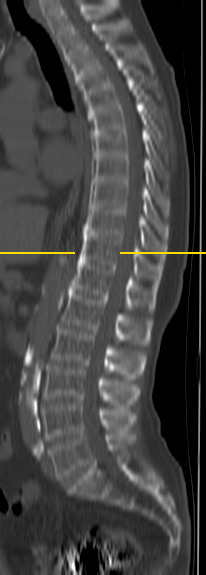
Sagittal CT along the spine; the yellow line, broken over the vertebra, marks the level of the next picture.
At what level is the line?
The slice is at T11.
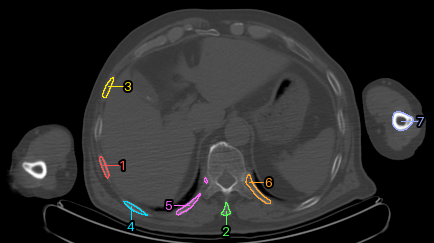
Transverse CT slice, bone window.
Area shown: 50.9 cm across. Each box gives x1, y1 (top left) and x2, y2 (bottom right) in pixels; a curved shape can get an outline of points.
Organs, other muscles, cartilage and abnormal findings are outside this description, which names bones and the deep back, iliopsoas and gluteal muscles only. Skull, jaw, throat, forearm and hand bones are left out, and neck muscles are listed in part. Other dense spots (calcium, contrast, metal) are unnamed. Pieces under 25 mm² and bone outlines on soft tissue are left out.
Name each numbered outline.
1: right 9th rib
2: T10 vertebra
3: right 7th rib
4: right 10th rib
5: right 11th rib
6: left 11th rib
7: left humerus
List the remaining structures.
T11 vertebra: x1=205 y1=142 x2=251 y2=198
Left 6th rib: x1=298 y1=48 x2=311 y2=60
Left 7th rib: x1=327 y1=72 x2=340 y2=94
Left 8th rib: x1=338 y1=111 x2=344 y2=133
Left 9th rib: x1=331 y1=155 x2=340 y2=179
Left 10th rib: x1=295 y1=197 x2=319 y2=210
Right 8th rib: x1=95 y1=118 x2=101 y2=139
Sternum: x1=209 y1=29 x2=215 y2=34
Right humerus: x1=22 y1=160 x2=46 y2=179
Left deep back muscles: x1=232 y1=198 x2=274 y2=219
Right deep back muscles: x1=183 y1=198 x2=219 y2=223